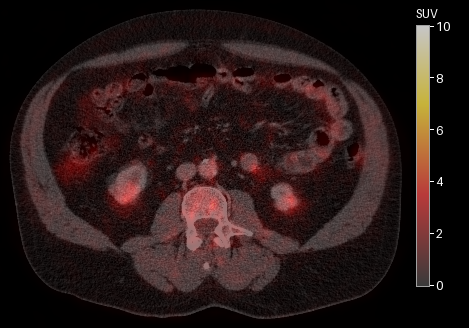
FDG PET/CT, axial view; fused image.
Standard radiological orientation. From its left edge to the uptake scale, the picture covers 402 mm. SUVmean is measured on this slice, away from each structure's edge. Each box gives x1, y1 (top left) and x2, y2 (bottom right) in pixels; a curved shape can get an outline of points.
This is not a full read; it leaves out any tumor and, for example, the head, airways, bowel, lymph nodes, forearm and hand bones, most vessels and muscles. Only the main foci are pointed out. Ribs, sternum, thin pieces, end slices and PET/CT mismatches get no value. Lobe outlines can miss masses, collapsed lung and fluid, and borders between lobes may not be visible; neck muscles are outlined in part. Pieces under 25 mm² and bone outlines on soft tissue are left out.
Abdominal level.
The left kidney is at x1=271 y1=183 x2=298 y2=210. Right kidney, x1=108 y1=160 x2=147 y2=204, SUVmean 1.6. The aorta is at x1=199 y1=159 x2=216 y2=178, SUVmean 1.9. Inferior vena cava, x1=176 y1=162 x2=195 y2=179, SUVmean 1.1. Left deep back muscles x1=216 y1=237 x2=275 y2=287: SUVmean 0.8. Right deep back muscles, x1=137 y1=245 x2=201 y2=288, SUVmean 0.7. Left psoas x1=229 y1=191 x2=258 y2=225: SUVmean 0.9. Right psoas, x1=154 y1=194 x2=179 y2=235, SUVmean 0.8. Vertebrae (parts of two levels), x1=182 y1=186 x2=252 y2=248 and x1=193 y1=237 x2=201 y2=248 and x1=214 y1=237 x2=221 y2=245, SUVmean 2.2.